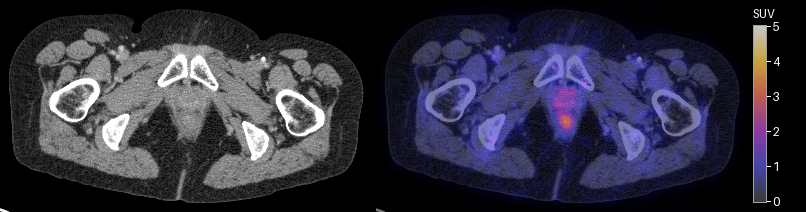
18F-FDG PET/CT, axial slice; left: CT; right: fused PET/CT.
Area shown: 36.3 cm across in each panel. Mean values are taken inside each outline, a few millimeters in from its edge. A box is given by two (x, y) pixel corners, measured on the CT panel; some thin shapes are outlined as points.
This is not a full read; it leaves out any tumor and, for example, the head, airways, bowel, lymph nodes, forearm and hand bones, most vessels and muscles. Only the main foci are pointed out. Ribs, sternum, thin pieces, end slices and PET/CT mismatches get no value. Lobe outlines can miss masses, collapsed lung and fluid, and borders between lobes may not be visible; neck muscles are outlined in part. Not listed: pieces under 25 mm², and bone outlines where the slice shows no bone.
Pelvic level.
Left gluteus maximus (209, 137)-(326, 187): SUVmean about 0.5. The right gluteus maximus is at (41, 119)-(155, 177), SUVmean about 0.5. Left iliopsoas (270, 65)-(294, 86): SUVmean about 0.8. Right iliopsoas, (87, 56)-(109, 76), SUVmean about 0.7. The left ischium is at (242, 121)-(268, 160), SUVmean about 0.8. Left pubic bone, (190, 53)-(217, 90), SUVmean about 0.9. Right ischium (102, 114)-(129, 149): SUVmean about 0.9. Right pubic bone (158, 53)-(186, 87): SUVmean about 1.0. Left femur (276, 89)-(323, 135): SUVmean about 0.4. The right femur is at (50, 78)-(99, 121), SUVmean about 0.6.